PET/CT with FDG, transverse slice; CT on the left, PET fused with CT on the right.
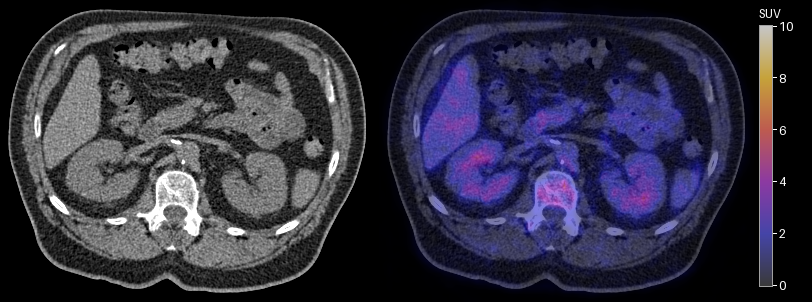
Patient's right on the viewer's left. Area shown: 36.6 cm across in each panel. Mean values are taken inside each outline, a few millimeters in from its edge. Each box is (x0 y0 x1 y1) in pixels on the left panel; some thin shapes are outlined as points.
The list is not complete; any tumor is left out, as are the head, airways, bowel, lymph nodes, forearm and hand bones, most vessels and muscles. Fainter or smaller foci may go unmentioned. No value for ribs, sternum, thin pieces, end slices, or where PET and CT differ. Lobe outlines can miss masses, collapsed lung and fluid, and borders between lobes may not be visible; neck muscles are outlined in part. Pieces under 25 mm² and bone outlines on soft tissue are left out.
Abdominal level.
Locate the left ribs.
At (330 151 338 174) and (277 220 298 233) and (228 228 244 234).
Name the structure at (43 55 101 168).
Liver, mean SUV 2.3.
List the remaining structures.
Spleen: (293 169 319 207); mean SUV 1.8, below the liver
Left paraspinal muscles: (183 228 264 265); mean SUV 0.8
Right kidney: (66 138 138 201); mean SUV 2.7, above the liver
Aorta: (176 142 199 162); mean SUV 1.9, below the liver
Right psoas muscle: (140 185 150 207)
Vertebrae (parts of two levels): (137 171 202 234) and (185 225 190 231); mean SUV 3.0
IVC: (153 135 164 144)
Right ribs: (34 112 39 136) and (49 195 67 213) and (106 218 125 224)
Left kidney: (222 152 287 214); mean SUV 2.5, similar to the liver
Right paraspinal muscles: (85 225 165 258); mean SUV 0.8
Pancreas: (156 103 195 128); mean SUV 2.3, similar to the liver
Increased uptake in or close to the left kidney lies at (262 194 268 202); SUV up to 4.7 here. On PET there is increased uptake at (93 154 106 160), in or next to the right kidney (SUV up to 4.6 here).